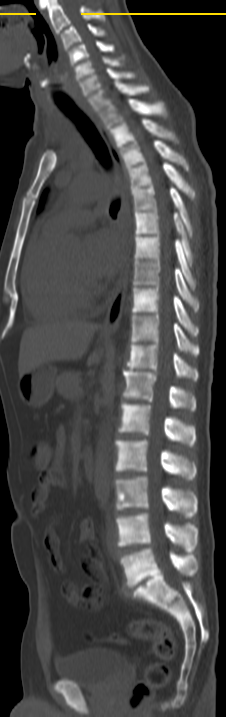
Sagittal CT along the spine; the yellow line, broken over the vertebra, marks the level of the next picture.
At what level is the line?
The slice is at C2.
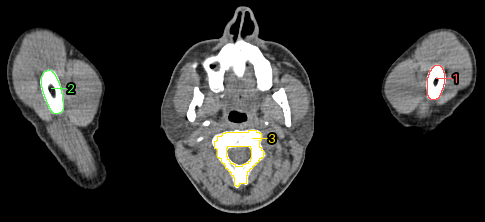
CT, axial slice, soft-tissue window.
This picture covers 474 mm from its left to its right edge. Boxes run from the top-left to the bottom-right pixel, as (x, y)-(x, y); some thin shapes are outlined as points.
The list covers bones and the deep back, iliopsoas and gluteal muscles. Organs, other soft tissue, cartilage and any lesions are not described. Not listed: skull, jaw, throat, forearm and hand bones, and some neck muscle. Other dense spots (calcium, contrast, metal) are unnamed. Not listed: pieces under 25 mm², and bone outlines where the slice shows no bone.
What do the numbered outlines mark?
1: left humerus
2: right humerus
3: C2 vertebra